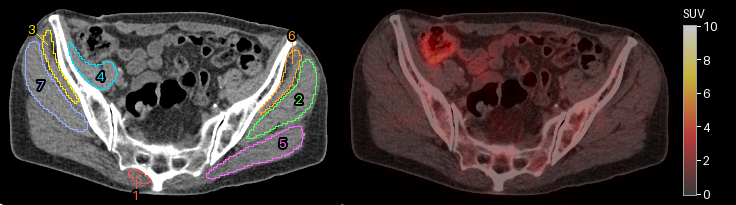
18F-FDG PET/CT, axial slice; left: CT; right: fused PET/CT.
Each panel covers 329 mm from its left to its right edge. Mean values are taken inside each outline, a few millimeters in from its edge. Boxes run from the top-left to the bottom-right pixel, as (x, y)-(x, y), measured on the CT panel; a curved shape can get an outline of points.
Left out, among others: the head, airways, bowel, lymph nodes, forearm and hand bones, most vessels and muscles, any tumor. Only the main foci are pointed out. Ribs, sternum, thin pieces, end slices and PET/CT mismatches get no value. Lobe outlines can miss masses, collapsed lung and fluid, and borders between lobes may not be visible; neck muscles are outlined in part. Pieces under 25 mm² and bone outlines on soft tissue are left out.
The slice passes through the pelvis.
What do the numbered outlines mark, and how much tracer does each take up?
1: right deep back muscles
2: left gluteus medius, SUVmean about 0.8
3: right gluteus minimus, SUVmean about 0.6
4: right iliopsoas, SUVmean about 1.1
5: left gluteus maximus, SUVmean about 0.6
6: left gluteus minimus, SUVmean about 0.7
7: right gluteus medius, SUVmean about 0.8
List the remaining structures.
Left iliac artery: (215, 78)-(222, 90)
Right iliac artery: (117, 67)-(121, 74)
Left iliac vein: (219, 89)-(224, 98)
Right iliac vein: (114, 73)-(122, 85)
Left deep back muscles: (173, 176)-(187, 185)
Right gluteus maximus: outline (28, 99) (33, 99) (63, 132) (110, 153) (118, 175) (103, 174) (93, 166) (39, 145) (26, 115); SUVmean about 0.5
Left iliopsoas: outline (279, 44) (281, 51) (262, 85) (242, 100) (229, 100) (223, 91) (225, 73) (238, 70) (245, 79) (256, 75) (265, 68); SUVmean about 0.9
Left ilium: outline (288, 36) (295, 45) (285, 55) (275, 91) (256, 110) (235, 145) (211, 163) (217, 130) (223, 121) (222, 113) (236, 102) (252, 96) (263, 85); SUVmean about 1.4
Right ilium: outline (51, 15) (58, 15) (71, 63) (101, 93) (110, 110) (112, 140) (108, 146) (89, 125) (79, 95) (60, 68) (56, 35) (49, 23); SUVmean about 1.3
Sacrum: outline (111, 107) (118, 110) (129, 138) (148, 146) (172, 146) (179, 150) (198, 146) (202, 140) (203, 124) (214, 116) (221, 116) (208, 162) (198, 175) (180, 172) (165, 178) (161, 189) (156, 191) (153, 179) (141, 169) (132, 166) (120, 168) (119, 155) (113, 149); SUVmean about 1.3